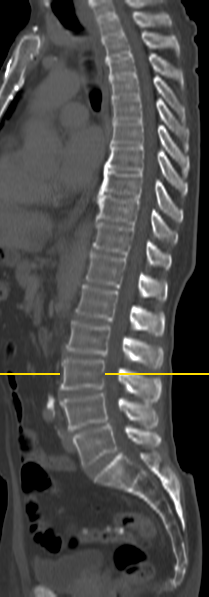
The yellow line on this side view shows where the following axial slice lies.
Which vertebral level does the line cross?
The line crosses the L3 vertebral body.
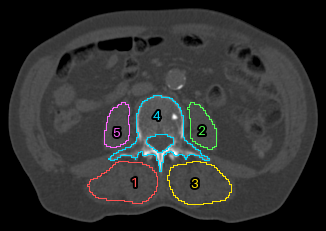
Transverse CT slice, bone window.
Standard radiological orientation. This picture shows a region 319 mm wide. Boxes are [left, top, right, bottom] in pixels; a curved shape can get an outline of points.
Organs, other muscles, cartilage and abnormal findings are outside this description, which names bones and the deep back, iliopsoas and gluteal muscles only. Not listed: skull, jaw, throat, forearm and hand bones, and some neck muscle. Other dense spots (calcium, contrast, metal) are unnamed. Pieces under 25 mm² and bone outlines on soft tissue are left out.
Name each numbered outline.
1: right paraspinal muscles
2: left psoas muscle
3: left paraspinal muscles
4: L3
5: right psoas muscle